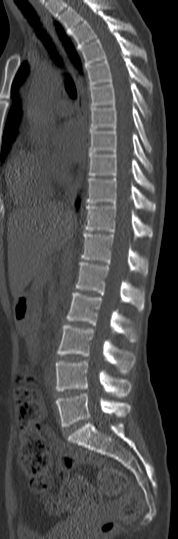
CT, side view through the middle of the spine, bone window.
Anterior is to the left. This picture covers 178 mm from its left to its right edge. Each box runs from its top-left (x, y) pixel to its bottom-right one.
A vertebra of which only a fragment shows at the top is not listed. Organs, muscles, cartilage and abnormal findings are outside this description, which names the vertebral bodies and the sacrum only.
Vertebral bodies, top to bottom:
- T1: (47, 0) to (64, 13) (only partly shown)
- T2: (60, 10) to (78, 26)
- T3: (71, 23) to (93, 43)
- T4: (82, 41) to (104, 61)
- T5: (88, 63) to (110, 83)
- T6: (91, 86) to (113, 104)
- T7: (91, 108) to (115, 127)
- T8: (91, 131) to (115, 149)
- T9: (89, 155) to (115, 175)
- T10: (88, 178) to (115, 203)
- T11: (88, 206) to (115, 231)
- T12: (84, 234) to (111, 259)
- L1: (77, 263) to (108, 291)
- L2: (67, 295) to (100, 322)
- L3: (59, 327) to (91, 354)
- L4: (56, 361) to (87, 389)
- L5: (58, 394) to (88, 423)
- Sacrum and coccyx: (67, 422) to (155, 524)